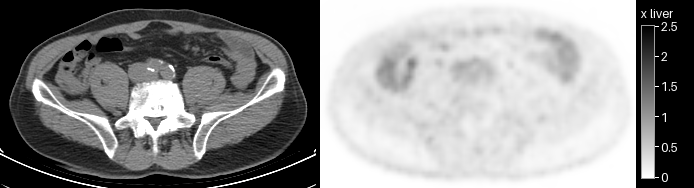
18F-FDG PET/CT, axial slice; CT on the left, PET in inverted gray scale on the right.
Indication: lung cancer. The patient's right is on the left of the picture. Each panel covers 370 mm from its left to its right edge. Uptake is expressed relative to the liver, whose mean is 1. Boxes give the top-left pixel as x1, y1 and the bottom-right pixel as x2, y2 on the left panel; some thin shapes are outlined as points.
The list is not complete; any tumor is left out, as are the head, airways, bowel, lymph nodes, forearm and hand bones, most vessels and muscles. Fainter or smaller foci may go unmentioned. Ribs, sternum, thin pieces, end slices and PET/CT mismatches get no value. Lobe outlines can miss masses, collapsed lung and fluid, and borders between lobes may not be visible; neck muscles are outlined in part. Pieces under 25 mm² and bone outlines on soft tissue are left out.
Pelvis.
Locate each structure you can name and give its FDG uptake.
Outlined structures:
Left common iliac artery: x1=161 y1=64 x2=175 y2=78
Right common iliac artery: x1=146 y1=59 x2=162 y2=72
Left common iliac vein: x1=147 y1=74 x2=157 y2=79
Right common iliac vein: x1=129 y1=65 x2=146 y2=81
Left deep back muscles: x1=161 y1=138 x2=192 y2=167; mean uptake 0.3 times the liver's
Right deep back muscles: x1=118 y1=136 x2=151 y2=167; mean uptake 0.3 times the liver's
Left gluteus medius: x1=208 y1=94 x2=280 y2=147; mean uptake 0.2 times the liver's
Right gluteus medius: x1=35 y1=104 x2=98 y2=147; mean uptake 0.3 times the liver's
Left iliopsoas: x1=182 y1=67 x2=263 y2=111; mean uptake 0.2 times the liver's
Right psoas: x1=90 y1=65 x2=127 y2=110; mean uptake 0.3 times the liver's
Right iliacus: outline 54,91 69,101 90,102 96,105 100,112 96,114 68,107 61,102
Left ilium: outline 275,69 279,69 284,76 282,89 219,121 208,134 204,152 198,158 193,141 203,116 232,111 245,105 259,92; mean uptake 0.3 times the liver's
Right ilium: outline 35,79 41,81 66,108 107,121 117,143 112,157 106,153 101,140 86,123 35,97; mean uptake 0.4 times the liver's
Vertebra: x1=115 y1=84 x2=194 y2=136; mean uptake 0.3 times the liver's